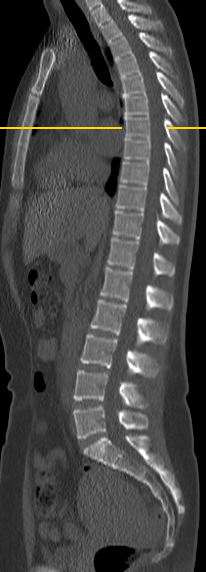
The yellow line on this side view shows where the following axial slice lies.
The line crosses the T7 vertebral body.
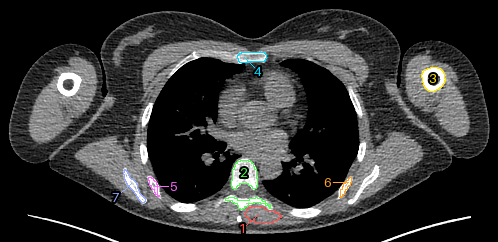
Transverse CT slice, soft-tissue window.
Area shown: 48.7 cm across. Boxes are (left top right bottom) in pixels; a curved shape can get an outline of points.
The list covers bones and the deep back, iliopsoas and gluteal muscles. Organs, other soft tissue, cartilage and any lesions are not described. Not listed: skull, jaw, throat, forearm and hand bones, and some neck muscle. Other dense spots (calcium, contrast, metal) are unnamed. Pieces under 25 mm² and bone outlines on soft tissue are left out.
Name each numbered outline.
1: left deep back muscles
2: T7 vertebra
3: left humerus
4: sternum
5: right 6th rib
6: left 6th rib
7: right scapula
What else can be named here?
Left 4th rib: (348 87 361 112)
Left 5th rib: (359 141 365 160)
Left 7th rib: (290 209 321 217)
Right 3rd rib: (172 52 197 72)
Right 4th rib: (141 103 151 123)
Right 5th rib: (140 144 147 162)
Right 7th rib: (171 203 195 211)
Right humerus: (57 72 81 96)
Left scapula: (349 166 378 203)
Right deep back muscles: (203 203 236 220)